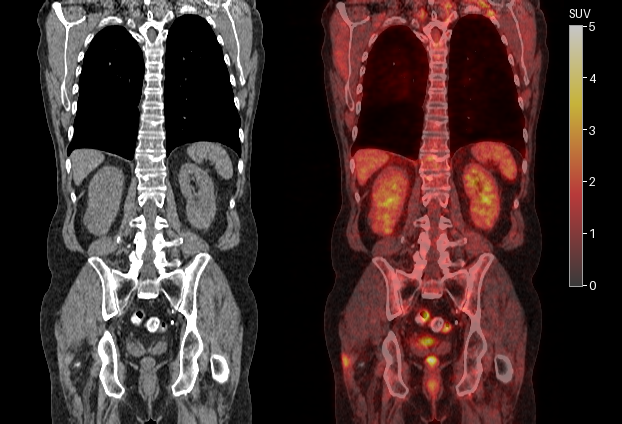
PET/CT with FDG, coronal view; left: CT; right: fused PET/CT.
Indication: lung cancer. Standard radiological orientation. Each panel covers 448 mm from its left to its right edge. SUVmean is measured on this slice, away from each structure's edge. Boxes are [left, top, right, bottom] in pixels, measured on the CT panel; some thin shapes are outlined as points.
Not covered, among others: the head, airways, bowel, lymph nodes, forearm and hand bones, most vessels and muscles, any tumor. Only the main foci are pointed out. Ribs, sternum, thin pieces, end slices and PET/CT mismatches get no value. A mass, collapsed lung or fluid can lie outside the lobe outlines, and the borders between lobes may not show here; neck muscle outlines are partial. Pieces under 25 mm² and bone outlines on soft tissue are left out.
The plane lies in the back part of the trunk.
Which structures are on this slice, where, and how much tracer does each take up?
Left kidney, [179, 161, 215, 228], SUVmean about 2.2. The right kidney is at [83, 165, 122, 234], SUVmean about 2.2. The liver is at [71, 148, 104, 185], SUVmean about 2.0. The left lower lobe is at [164, 41, 239, 155], SUVmean about 0.4. The right lower lobe is at [67, 58, 143, 158], SUVmean about 0.3. Left upper lobe [167, 15, 217, 44]: SUVmean about 0.5. Right upper lobe [76, 26, 141, 113]: SUVmean about 0.5. Spleen, [186, 143, 231, 179], SUVmean about 2.0. Left deep back muscles, [152, 0, 171, 18], SUVmean about 1.7. Right deep back muscles [123, 2, 145, 23]: SUVmean about 1.5. Left gluteus maximus: [218, 400, 222, 408] and [235, 349, 236, 357]. Right gluteus maximus, outline 57,325 63,326 67,332 66,348 69,353 69,359 65,366 65,372 75,395 80,401 81,410 78,415 73,414 72,396 65,389 62,382 62,368 59,361 61,347 57,340, SUVmean about 0.9. Left gluteus medius [199, 263, 237, 354]: SUVmean about 0.6. Right gluteus medius [62, 263, 99, 342]: SUVmean about 0.6. Left gluteus minimus: [201, 326, 206, 335]. The left psoas is at [167, 189, 179, 228], SUVmean about 0.9. Right psoas, [124, 178, 135, 220], SUVmean about 1.0. Left ilium, acetabulum and ischium, [171, 253, 209, 395], SUVmean about 1.0. Right hip bone, [98, 330, 123, 397], SUVmean about 0.9. Right ilium [87, 257, 117, 320]: SUVmean about 1.2. The sacrum is at [111, 268, 184, 310], SUVmean about 1.0. Left femur [210, 355, 228, 382]: SUVmean about 0.4. Left scapula: outline 204,0 208,0 210,4 217,4 218,6 222,6 226,0 229,0 228,12 233,21 234,31 236,34 238,45 238,59 242,71 242,78 244,79 243,83 240,82 240,69 237,65 237,43 232,23 230,22 227,11 223,7 207,5 206,3 204,3. Right scapula outline 54,2 58,2 63,18 68,23 76,23 77,21 82,21 70,26 66,38 66,74 64,77 64,89 66,92 66,97 69,101 68,110 65,108 65,105 63,104 61,98 61,84 63,82 65,72 64,51 66,32 64,24 57,18 57,15 53,8: SUVmean about 0.9. Vertebrae (parts of 17 levels), [144, 0, 149, 5] and [147, 11, 152, 20] and outline 168,11 171,13 171,18 168,22 163,23 162,27 158,27 157,29 156,27 149,25 145,31 139,31 139,28 145,23 151,23 152,21 160,23 and [128, 19, 133, 27] and [141, 28, 162, 52] and [145, 53, 162, 65] and [145, 66, 161, 78] and [145, 79, 161, 91] and [143, 92, 162, 104] and [141, 107, 163, 117] and [139, 118, 163, 134] and [136, 135, 164, 151] and [134, 154, 165, 172] and [136, 173, 165, 188] and [139, 191, 164, 205] and [129, 214, 144, 228] and [155, 216, 167, 228] and [134, 233, 145, 258] and [153, 233, 182, 252] and [117, 236, 121, 241] and [129, 251, 141, 269] and [153, 251, 179, 267], SUVmean about 1.6. Right ribs: [99, 17, 121, 25] and [84, 34, 93, 46] and [132, 34, 141, 42] and [77, 53, 83, 61] and [75, 68, 80, 76] and [73, 84, 77, 93] and [72, 101, 75, 113] and [68, 128, 72, 140] and [66, 159, 69, 172] and [71, 193, 74, 202]. The left ribs are at [180, 6, 194, 12] and [206, 17, 214, 27] and [162, 30, 167, 38] and [218, 36, 222, 44] and [224, 54, 229, 65] and [230, 75, 234, 85] and [234, 98, 238, 110] and [238, 129, 242, 142] and [238, 159, 242, 172] and [230, 199, 234, 207].
There is also increased uptake at [144, 358, 149, 361] (peak SUV 4.8 in this picture), outside the named organs.